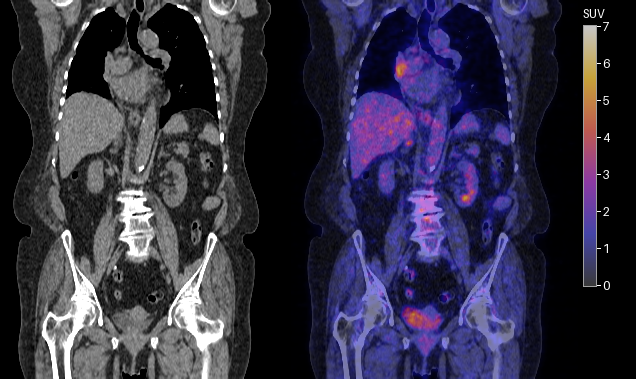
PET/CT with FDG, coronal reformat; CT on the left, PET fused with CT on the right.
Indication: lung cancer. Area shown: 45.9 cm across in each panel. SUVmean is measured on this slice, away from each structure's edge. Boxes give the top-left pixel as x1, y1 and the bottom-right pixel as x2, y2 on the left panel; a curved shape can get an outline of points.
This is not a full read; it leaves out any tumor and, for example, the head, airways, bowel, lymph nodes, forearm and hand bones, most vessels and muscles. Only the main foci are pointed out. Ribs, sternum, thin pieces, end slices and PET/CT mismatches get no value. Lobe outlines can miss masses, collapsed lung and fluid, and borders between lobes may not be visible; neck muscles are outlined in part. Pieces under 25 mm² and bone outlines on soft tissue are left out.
The plane lies in the middle of the trunk.
Outlined structures:
- Left adrenal gland: x1=158 y1=146 x2=167 y2=158
- Right adrenal gland: x1=110 y1=148 x2=116 y2=153
- Urinary bladder: x1=112 y1=313 x2=150 y2=327; peak SUV 5.2 in this picture
- Left kidney: x1=162 y1=159 x2=186 y2=207; SUVmean about 2.5, similar to the liver
- Right kidney: x1=86 y1=161 x2=102 y2=192; SUVmean about 1.8, below the liver
- Liver: x1=59 y1=92 x2=123 y2=177; SUVmean about 2.4
- Left lower lobe: x1=159 y1=66 x2=217 y2=127; SUVmean about 0.4, well below the liver
- Right middle lobe: x1=65 y1=73 x2=109 y2=97; SUVmean about 0.6, well below the liver
- Left upper lobe: x1=147 y1=4 x2=210 y2=72; SUVmean about 0.4, well below the liver
- Right upper lobe: x1=67 y1=8 x2=124 y2=80; SUVmean about 0.5, well below the liver
- Pancreas: x1=175 y1=146 x2=188 y2=157; SUVmean about 2.0, below the liver
- Spleen: x1=163 y1=114 x2=186 y2=132 and x1=198 y1=124 x2=218 y2=143; SUVmean about 1.8, below the liver
- Left atrium: x1=114 y1=71 x2=147 y2=100; SUVmean about 1.5, below the liver
- Aorta: x1=134 y1=99 x2=156 y2=170 and x1=140 y1=30 x2=158 y2=48; SUVmean about 1.9, below the liver
- Left iliac vein: x1=148 y1=246 x2=160 y2=258 and x1=165 y1=274 x2=170 y2=282
- Right iliac vein: outline 118,250 121,250 121,252 107,275 107,268 112,258 112,255 115,251
- Inferior vena cava: x1=114 y1=135 x2=119 y2=145
- Pulmonary artery: x1=111 y1=56 x2=130 y2=72 and x1=150 y1=51 x2=170 y2=61; SUVmean about 1.7, below the liver
- Left gluteus medius: x1=211 y1=242 x2=232 y2=312; SUVmean about 0.9
- Right gluteus medius: x1=37 y1=238 x2=63 y2=316; SUVmean about 0.9
- Left gluteus minimus: x1=201 y1=265 x2=215 y2=314; SUVmean about 1.0
- Right gluteus minimus: outline 65,257 70,265 73,278 71,294 60,309 51,312 64,284; SUVmean about 0.9
- Left iliopsoas: outline 152,199 160,201 172,223 179,272 182,272 185,266 196,259 205,246 205,254 201,264 179,288 175,288 173,278 164,264 159,250 157,225 151,204; SUVmean about 0.9
- Right iliopsoas: x1=75 y1=206 x2=116 y2=284; SUVmean about 1.0
- Left ilium and acetabulum: outline 210,233 213,233 216,239 197,287 197,295 201,303 199,305 189,305 188,303 181,305 179,309 172,313 171,324 167,324 170,306 181,287 197,271 204,260; SUVmean about 1.3
- Left inferior pubic (ischiopubic) ramus: x1=151 y1=336 x2=157 y2=348
- Right ilium and acetabulum: outline 65,229 67,229 70,236 73,262 94,289 101,315 102,324 100,325 91,307 84,303 73,303 71,299 76,287 74,286 73,272 67,250 62,243 62,233; SUVmean about 1.3
- Right inferior pubic (ischiopubic) ramus: x1=111 y1=338 x2=117 y2=348
- Left femur: x1=174 y1=302 x2=222 y2=378; SUVmean about 0.8
- Right femur: x1=42 y1=300 x2=95 y2=378; SUVmean about 0.8
- Left humerus: x1=208 y1=0 x2=235 y2=16; SUVmean about 0.7
- Right humerus: x1=51 y1=0 x2=72 y2=7; SUVmean about 0.9
- Vertebrae (parts of four levels): x1=121 y1=189 x2=141 y2=194 and x1=118 y1=197 x2=149 y2=215 and x1=121 y1=214 x2=152 y2=235 and x1=120 y1=235 x2=152 y2=256; SUVmean about 2.2
- Right ribs: x1=93 y1=8 x2=104 y2=14 and x1=81 y1=23 x2=88 y2=29 and x1=74 y1=43 x2=77 y2=50 and x1=68 y1=58 x2=72 y2=65 and x1=64 y1=71 x2=66 y2=78 and x1=63 y1=86 x2=66 y2=93 and x1=60 y1=98 x2=63 y2=104 and x1=59 y1=113 x2=61 y2=119 and x1=55 y1=133 x2=58 y2=140 and x1=51 y1=159 x2=54 y2=166
- Left ribs: x1=176 y1=4 x2=186 y2=10 and x1=194 y1=17 x2=200 y2=23 and x1=204 y1=36 x2=207 y2=42 and x1=208 y1=51 x2=211 y2=57 and x1=211 y1=64 x2=214 y2=68 and x1=214 y1=77 x2=217 y2=85 and x1=216 y1=94 x2=218 y2=100 and x1=218 y1=111 x2=219 y2=119 and x1=220 y1=133 x2=222 y2=140 and x1=223 y1=165 x2=226 y2=172
Increased uptake in or close to the urinary bladder lies at x1=117 y1=311 x2=124 y2=322 and x1=126 y1=315 x2=130 y2=318; brightest of these: peak SUV 5.2 in this picture. Increased uptake in or close to the left kidney lies at x1=171 y1=195 x2=177 y2=200; peak SUV 5.6 in this picture.
A focus of increased uptake lies in the chest, right of the midline, next to the pulmonary artery and the right upper lobe, at x1=104 y1=64 x2=114 y2=76; peak SUV 5.4 in this picture.